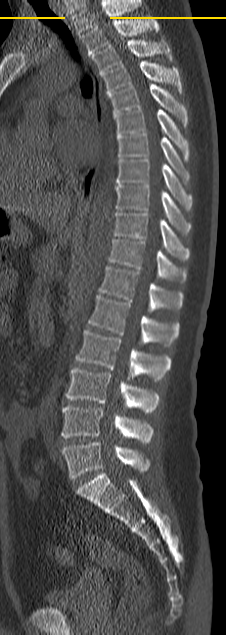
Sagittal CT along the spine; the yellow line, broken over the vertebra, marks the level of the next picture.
The slice is at T1.
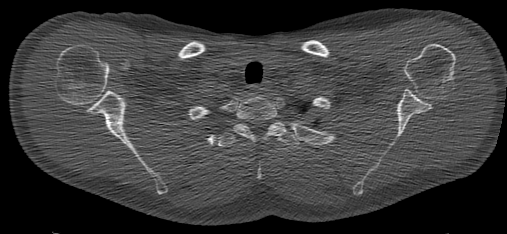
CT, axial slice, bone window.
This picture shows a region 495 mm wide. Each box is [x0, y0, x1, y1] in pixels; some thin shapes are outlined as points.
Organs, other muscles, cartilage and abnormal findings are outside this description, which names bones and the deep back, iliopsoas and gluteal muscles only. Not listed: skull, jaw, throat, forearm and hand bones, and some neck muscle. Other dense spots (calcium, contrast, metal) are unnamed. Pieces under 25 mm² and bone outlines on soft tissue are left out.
[{"structure": "T1", "location": "[236, 96, 277, 120] and [233, 127, 255, 142] and [263, 130, 275, 138]"}, {"structure": "part of T2", "location": "[269, 123, 298, 146] and [218, 132, 235, 146] and [256, 169, 260, 179] and [235, 124, 246, 126]"}, {"structure": "left rib 1", "location": "[312, 96, 329, 109]"}, {"structure": "left rib 2", "location": "[285, 121, 334, 145]"}, {"structure": "right rib 1", "location": "[187, 106, 210, 118] and [220, 99, 236, 110]"}, {"structure": "right rib 2", "location": "[206, 134, 219, 145]"}, {"structure": "left clavicle", "location": "[300, 40, 330, 57]"}, {"structure": "right clavicle", "location": "[177, 41, 206, 59]"}, {"structure": "left humerus", "location": "[403, 43, 456, 101]"}, {"structure": "right humerus", "location": "[55, 44, 110, 105]"}, {"structure": "left scapula", "location": "outline 407,87 430,101 432,106 415,115 389,147 396,133 394,107 and [353, 150, 386, 194]"}, {"structure": "right scapula", "location": "outline 107,87 126,91 129,101 127,134 142,158 159,173 165,192 157,192 154,181 133,154 104,127 103,116 86,111 and [119, 61, 129, 71]"}, {"structure": "left paraspinal muscles", "location": "[266, 143, 302, 182]"}, {"structure": "right paraspinal muscles", "location": "[218, 139, 254, 182]"}]